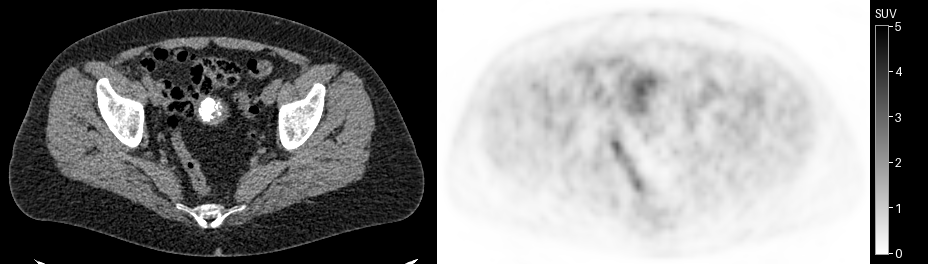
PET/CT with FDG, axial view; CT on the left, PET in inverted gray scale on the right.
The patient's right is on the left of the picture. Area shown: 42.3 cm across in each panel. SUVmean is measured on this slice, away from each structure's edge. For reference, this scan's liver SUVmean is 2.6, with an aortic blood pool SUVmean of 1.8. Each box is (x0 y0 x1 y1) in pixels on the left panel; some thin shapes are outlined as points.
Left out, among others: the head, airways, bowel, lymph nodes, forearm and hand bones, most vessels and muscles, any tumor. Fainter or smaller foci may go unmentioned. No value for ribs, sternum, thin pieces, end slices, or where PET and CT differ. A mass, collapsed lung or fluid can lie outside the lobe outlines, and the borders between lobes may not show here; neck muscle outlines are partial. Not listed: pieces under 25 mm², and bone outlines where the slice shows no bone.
Pelvis.
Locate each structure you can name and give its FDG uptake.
Structures:
- Left external iliac or femoral artery: (273 78 281 88)
- Right external iliac artery: (142 76 152 88)
- Left external iliac vein: (262 83 275 105)
- Right external iliac vein: (150 86 161 105)
- Left gluteus maximus: (251 155 363 215); SUVmean 0.6
- Right gluteus maximus: outline 53,144 103,156 135,170 169,201 175,214 159,214 120,192 67,174 57,165; SUVmean 0.6
- Left gluteus medius: (298 84 369 163); SUVmean 0.8
- Right gluteus medius: (48 84 95 151); SUVmean 0.7
- Left gluteus minimus: outline 335,84 343,87 340,120 321,140 308,145 327,114 328,93; SUVmean 0.8
- Right gluteus minimus: outline 77,79 89,83 93,111 109,127 115,140 105,137 77,114 74,106; SUVmean 0.8
- Left iliopsoas: (278 66 328 102); SUVmean 0.9
- Right iliopsoas: (93 66 146 102); SUVmean 0.9
- Left ilium and acetabulum: (279 84 324 149); SUVmean 1.1
- Right ilium: (96 78 143 146); SUVmean 1.2
- Sacrum: (176 204 244 226); SUVmean 1.0